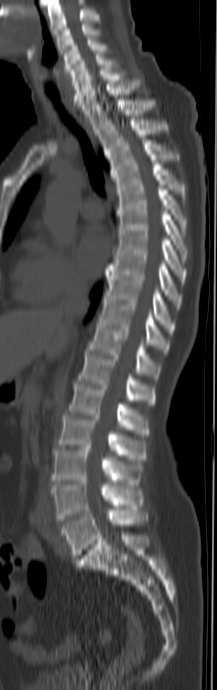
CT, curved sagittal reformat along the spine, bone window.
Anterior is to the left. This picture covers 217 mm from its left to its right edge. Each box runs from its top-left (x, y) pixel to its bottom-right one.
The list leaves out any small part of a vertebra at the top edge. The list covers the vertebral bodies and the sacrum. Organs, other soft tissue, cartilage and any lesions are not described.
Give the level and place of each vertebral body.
The vertebral bodies shown are:
- C2: (47, 0) to (67, 34) (only partly shown)
- C3: (57, 30) to (72, 46)
- C4: (65, 49) to (79, 65)
- C5: (72, 64) to (86, 79)
- C6: (75, 79) to (90, 94)
- C7: (80, 93) to (98, 111)
- T1: (90, 110) to (108, 130)
- T2: (101, 129) to (121, 149)
- T3: (109, 148) to (133, 169)
- T4: (115, 165) to (139, 189)
- T5: (118, 189) to (146, 209)
- T6: (120, 210) to (147, 229)
- T7: (120, 230) to (147, 254)
- T8: (115, 255) to (146, 274)
- T9: (107, 278) to (140, 299)
- T10: (100, 300) to (134, 326)
- T11: (90, 329) to (127, 354)
- T12: (82, 355) to (113, 384)
- L1: (72, 385) to (102, 414)
- L2: (60, 415) to (94, 444)
- L3: (54, 450) to (86, 479)
- L4: (52, 485) to (87, 516)
- L5: (63, 515) to (99, 551)
- Sacrum and coccyx: (76, 535) to (176, 679)